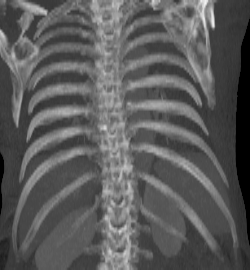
Thick-slab coronal CT projection of the posterior ribs.
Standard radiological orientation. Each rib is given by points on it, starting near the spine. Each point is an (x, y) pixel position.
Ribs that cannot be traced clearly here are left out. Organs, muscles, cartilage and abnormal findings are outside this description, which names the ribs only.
Right 1st rib: (77, 1)
Right 2nd rib: (55, 9)
Right 3rd rib: (77, 18) (57, 19)
Right 4th rib: (81, 32) (59, 31) (39, 41)
Right 5th rib: (81, 48) (60, 46) (39, 60)
Right 6th rib: (79, 66) (59, 66) (37, 76)
Right 7th rib: (79, 88) (58, 88) (38, 96)
Right 8th rib: (80, 110) (60, 112) (40, 118)
Right 9th rib: (83, 130) (63, 134) (43, 142)
Right 10th rib: (86, 150) (66, 155) (46, 166)
Right 11th rib: (89, 175) (69, 189) (48, 206)
Right 12th rib: (90, 211) (69, 233)
Left 1st rib: (155, 8)
Left 4th rib: (137, 23) (157, 18)
Left 5th rib: (139, 40) (160, 36)
Left 6th rib: (138, 62) (159, 56) (180, 61)
Left 7th rib: (137, 83) (158, 80) (179, 83)
Left 8th rib: (138, 105) (159, 105) (180, 108)
Left 9th rib: (140, 123) (162, 127) (184, 134)
Left 10th rib: (143, 146) (166, 154) (188, 166)
Left 11th rib: (148, 178) (169, 193) (190, 213)
Left 12th rib: (148, 213) (169, 229)